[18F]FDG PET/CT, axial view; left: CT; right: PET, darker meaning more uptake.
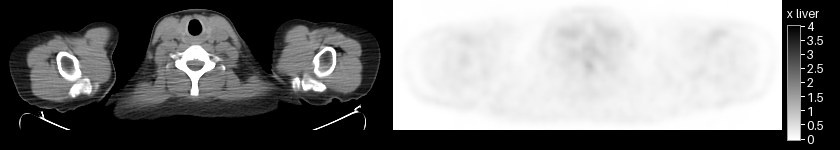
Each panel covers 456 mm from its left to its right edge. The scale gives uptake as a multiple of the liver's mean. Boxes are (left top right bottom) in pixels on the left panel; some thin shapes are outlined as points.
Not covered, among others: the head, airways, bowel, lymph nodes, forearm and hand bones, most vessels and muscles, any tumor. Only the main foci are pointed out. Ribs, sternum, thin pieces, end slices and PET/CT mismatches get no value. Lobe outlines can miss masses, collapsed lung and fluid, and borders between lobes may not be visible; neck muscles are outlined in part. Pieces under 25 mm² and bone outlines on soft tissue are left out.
Level of the thoracic inlet.
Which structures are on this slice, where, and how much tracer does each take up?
| Structure | Location |
|---|---|
| left thyroid lobe | (208 28 210 36) |
| left deep back muscles | (200 74 220 94) |
| right deep back muscles | (168 71 187 92) |
| left clavicle | (294 79 299 86) |
| left humerus | (314 46 335 77) |
| right humerus | (57 51 81 81) |
| left scapula | (302 75 324 90) |
| right scapula | (71 78 88 94) |
| vertebra | outline 191,46 199,46 207,53 222,59 197,79 196,95 191,93 191,78 176,66 176,60 170,55 184,52 |